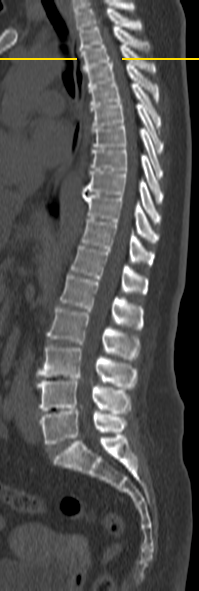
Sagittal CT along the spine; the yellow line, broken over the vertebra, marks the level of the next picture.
Level: T3.
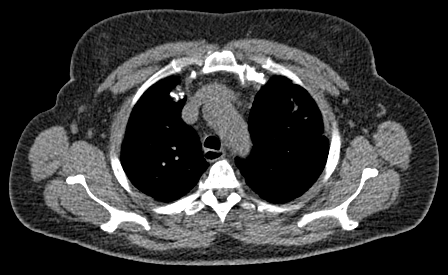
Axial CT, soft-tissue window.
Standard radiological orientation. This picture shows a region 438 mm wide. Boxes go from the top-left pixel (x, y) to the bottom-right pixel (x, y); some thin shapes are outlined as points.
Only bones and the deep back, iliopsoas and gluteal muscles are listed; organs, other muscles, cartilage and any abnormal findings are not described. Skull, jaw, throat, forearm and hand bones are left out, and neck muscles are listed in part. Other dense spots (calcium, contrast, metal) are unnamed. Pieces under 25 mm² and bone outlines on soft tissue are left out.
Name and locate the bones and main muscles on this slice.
| Structure | Location |
|---|---|
| T3 vertebra | (205, 160) to (237, 187) and (204, 197) to (240, 219) |
| part of T4 | (185, 202) to (203, 213) and (202, 191) to (215, 201) and (244, 203) to (254, 208) and (229, 194) to (237, 199) |
| left 2nd rib | (277, 66) to (301, 85) |
| left 3rd rib | (324, 134) to (338, 181) |
| left 4th rib | (254, 200) to (283, 210) and (237, 183) to (242, 194) |
| right 2nd rib | (132, 68) to (172, 105) |
| right 3rd rib | (112, 158) to (131, 191) |
| right 4th rib | outline (203, 182) (205, 189) (182, 210) (169, 211) (168, 213) (156, 210) (196, 193) |
| sternum | (203, 51) to (243, 78) |
| left scapula | outline (366, 168) (375, 169) (377, 174) (364, 181) (347, 206) (346, 215) (356, 223) (354, 227) (344, 228) (331, 216) (299, 224) (304, 215) (332, 209) (348, 199) (357, 190) |
| right scapula | outline (76, 175) (83, 176) (96, 198) (115, 209) (143, 217) (148, 227) (124, 221) (111, 231) (103, 229) (110, 213) (81, 184) (67, 182) (68, 177) |
| left deep back muscles | (229, 208) to (261, 233) |
| right deep back muscles | (182, 209) to (218, 234) |